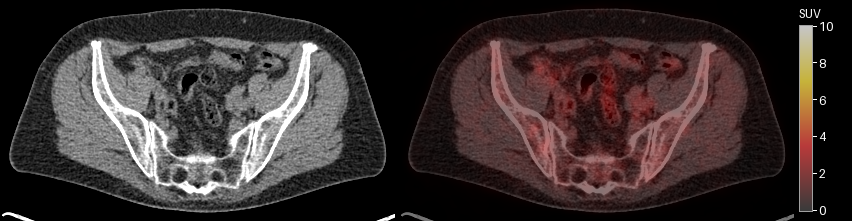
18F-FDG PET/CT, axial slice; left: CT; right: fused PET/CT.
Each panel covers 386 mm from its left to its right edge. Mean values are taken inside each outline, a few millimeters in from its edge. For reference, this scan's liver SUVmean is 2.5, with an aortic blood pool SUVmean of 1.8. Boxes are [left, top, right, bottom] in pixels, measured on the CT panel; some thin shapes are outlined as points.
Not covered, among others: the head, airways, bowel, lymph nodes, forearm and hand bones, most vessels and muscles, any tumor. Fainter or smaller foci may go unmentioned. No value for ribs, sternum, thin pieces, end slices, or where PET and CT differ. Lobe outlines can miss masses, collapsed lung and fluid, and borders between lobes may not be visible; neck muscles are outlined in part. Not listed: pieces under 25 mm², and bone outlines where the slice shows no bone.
Pelvic level.
Left iliac artery at [246, 96, 251, 103]. The right iliac artery is at [137, 68, 145, 75]. The left iliac vein is at [234, 98, 250, 110]. The right iliac vein is at [151, 79, 159, 92]. Left deep back muscles at [215, 192, 227, 198]. The right deep back muscles are at [168, 190, 176, 195]. The left gluteus maximus is at outline 332,135 338,136 341,142 335,157 318,166 294,172 262,191 248,192 248,188 274,162 313,147, SUVmean 0.7. The right gluteus maximus is at outline 62,127 91,139 141,168 158,188 159,194 148,194 124,178 63,151 57,137 58,128, SUVmean 0.7. The left gluteus medius is at outline 326,61 335,62 344,79 344,103 338,118 315,137 277,154 280,141 316,101, SUVmean 0.9. The right gluteus medius is at outline 66,61 74,64 77,94 95,116 121,135 121,147 109,146 84,130 69,129 58,120 52,97 54,79 58,67, SUVmean 0.8. Left gluteus minimus [302, 53, 325, 110]: SUVmean 1.0. Right gluteus minimus, outline 85,51 88,55 90,87 105,117 86,103 78,86 77,59, SUVmean 0.8. Left iliopsoas [248, 50, 302, 110]: SUVmean 0.8. The right iliopsoas is at [105, 58, 153, 109], SUVmean 0.9. The left ilium is at outline 308,42 316,49 311,51 308,61 304,103 282,130 261,171 246,180 246,162 254,137 252,124 286,100 299,74 303,45, SUVmean 1.4. The right ilium is at outline 92,41 101,42 102,66 111,94 120,104 138,111 147,121 151,161 151,169 147,172 134,160 122,131 95,97, SUVmean 1.4. The sacrum is at [149, 124, 253, 194], SUVmean 1.1.